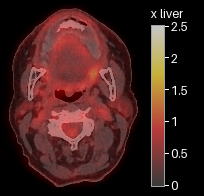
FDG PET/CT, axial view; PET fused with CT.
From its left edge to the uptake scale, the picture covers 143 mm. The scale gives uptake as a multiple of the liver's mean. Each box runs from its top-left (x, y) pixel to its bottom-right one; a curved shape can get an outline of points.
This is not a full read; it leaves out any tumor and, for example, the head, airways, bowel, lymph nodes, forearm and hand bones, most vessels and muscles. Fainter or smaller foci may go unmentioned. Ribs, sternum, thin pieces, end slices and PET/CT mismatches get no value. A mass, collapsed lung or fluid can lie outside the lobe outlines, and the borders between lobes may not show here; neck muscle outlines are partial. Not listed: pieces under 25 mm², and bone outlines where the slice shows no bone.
Level of the upper cervical spine.
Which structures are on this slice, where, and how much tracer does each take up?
Cervical vertebra: (46, 108) to (94, 150); mean uptake 0.6 times the liver's